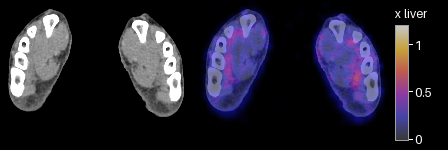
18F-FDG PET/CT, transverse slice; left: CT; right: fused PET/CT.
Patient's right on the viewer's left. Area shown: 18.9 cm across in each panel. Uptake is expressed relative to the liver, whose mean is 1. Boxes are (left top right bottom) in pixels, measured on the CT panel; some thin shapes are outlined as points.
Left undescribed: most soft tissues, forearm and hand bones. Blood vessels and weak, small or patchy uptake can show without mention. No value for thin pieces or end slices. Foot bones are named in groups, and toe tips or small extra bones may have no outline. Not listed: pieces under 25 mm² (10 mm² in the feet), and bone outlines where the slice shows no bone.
The slice passes through the ankles or feet.
On this slice:
Left metatarsal bones: (155 31 180 100) and (132 20 148 44); mean uptake 0.1 times the liver's
Right metatarsal bones: (11 26 36 96) and (43 14 58 38); mean uptake 0.1 times the liver's